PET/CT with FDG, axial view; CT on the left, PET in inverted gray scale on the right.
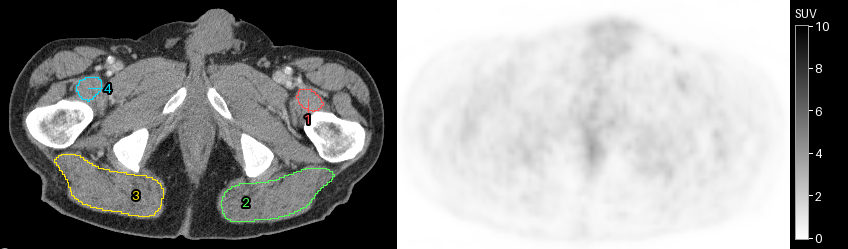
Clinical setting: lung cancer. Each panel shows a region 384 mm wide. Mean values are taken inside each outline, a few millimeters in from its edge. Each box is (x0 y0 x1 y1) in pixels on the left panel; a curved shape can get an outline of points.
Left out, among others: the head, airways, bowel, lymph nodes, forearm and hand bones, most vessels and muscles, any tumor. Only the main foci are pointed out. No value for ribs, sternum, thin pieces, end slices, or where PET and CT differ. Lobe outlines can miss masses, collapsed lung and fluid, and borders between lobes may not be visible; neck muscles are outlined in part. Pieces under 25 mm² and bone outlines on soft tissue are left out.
Pelvis.
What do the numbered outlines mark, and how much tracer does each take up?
1: left iliopsoas, SUVmean 1.1
2: left gluteus maximus, SUVmean 0.7
3: right gluteus maximus, SUVmean 0.7
4: right iliopsoas, SUVmean 1.1
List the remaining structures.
Left ischium: (241 134 272 176); SUVmean 1.5
Left inferior pubic (ischiopubic) ramus: (207 88 232 122); SUVmean 1.4
Right ischium: (113 129 147 171); SUVmean 1.6
Right inferior pubic (ischiopubic) ramus: (162 88 186 113)
Left femur: (304 111 365 161); SUVmean 0.9
Right femur: (26 100 93 148); SUVmean 1.1